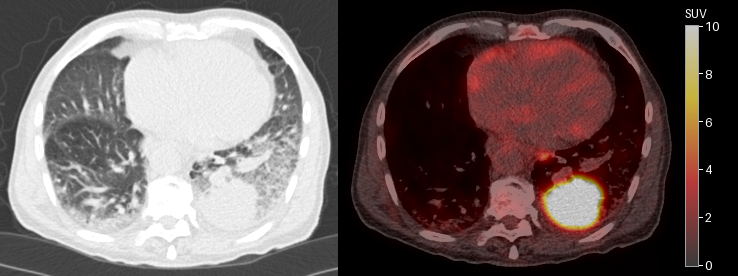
FDG PET/CT, axial slice (lung window); left: CT; right: fused PET/CT.
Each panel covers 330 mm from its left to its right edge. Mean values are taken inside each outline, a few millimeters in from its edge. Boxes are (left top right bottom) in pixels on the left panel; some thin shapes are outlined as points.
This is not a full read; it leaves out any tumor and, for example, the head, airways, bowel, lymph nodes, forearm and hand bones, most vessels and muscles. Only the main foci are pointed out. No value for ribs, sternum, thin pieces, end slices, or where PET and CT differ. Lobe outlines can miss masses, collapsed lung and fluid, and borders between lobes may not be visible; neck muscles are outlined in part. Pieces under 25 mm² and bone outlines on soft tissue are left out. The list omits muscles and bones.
Thoracic level.
Structures:
Lower lobe of the left lung: (189 114 302 182) and (262 172 273 180); mean SUV 1.1
Lower lobe of the right lung: (44 119 146 222); mean SUV 0.5
Middle lobe of the right lung: (43 36 131 136); mean SUV 0.6
Upper lobe of the left lung: (254 39 302 116); mean SUV 0.7
Heart muscle: outline 237,68 253,68 267,79 270,105 265,118 251,133 236,139 223,139 220,132 239,128 255,115 261,102 260,83 254,78 241,78 219,90 195,88; mean SUV 1.8
Left atrium: (164 111 219 142); mean SUV 1.5
Right atrium: (126 51 182 127); mean SUV 1.9
Left ventricle: (189 79 260 131); mean SUV 1.7
Right ventricle: (167 42 253 90); mean SUV 2.0
Aorta: (149 146 180 175); mean SUV 1.5
An area of increased uptake lies in the chest, left of the midline, covering (196 170 265 232); peak above the display maximum of SUV 10. Focal uptake in the chest, left of the midline, next to the lower lobe of the left lung, at (193 149 211 162): SUV up to 4.9 here.